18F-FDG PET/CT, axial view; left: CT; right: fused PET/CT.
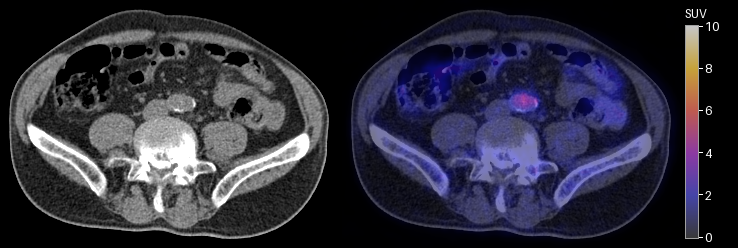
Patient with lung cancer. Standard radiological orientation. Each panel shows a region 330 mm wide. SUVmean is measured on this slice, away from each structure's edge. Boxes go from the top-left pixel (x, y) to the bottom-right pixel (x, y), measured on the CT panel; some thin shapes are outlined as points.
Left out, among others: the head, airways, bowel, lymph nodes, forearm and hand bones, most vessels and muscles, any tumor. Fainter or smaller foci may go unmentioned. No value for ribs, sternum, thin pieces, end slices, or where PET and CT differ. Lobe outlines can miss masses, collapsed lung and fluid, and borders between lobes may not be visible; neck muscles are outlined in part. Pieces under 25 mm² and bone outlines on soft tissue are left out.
Level of the iliac crests.
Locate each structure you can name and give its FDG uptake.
On this slice:
Left common iliac artery: (179, 97) to (195, 111)
Right common iliac artery: (167, 95) to (181, 110)
Right common iliac vein: (145, 111) to (152, 116)
Left deep back muscles: (168, 187) to (209, 225); SUVmean about 0.9
Right deep back muscles: (110, 183) to (152, 220); SUVmean about 0.8
Left gluteus medius: (234, 164) to (292, 194); SUVmean about 0.6
Right gluteus medius: (41, 154) to (84, 186); SUVmean about 0.7
Left psoas: (204, 121) to (244, 157); SUVmean about 1.0
Left iliacus: (238, 158) to (244, 162)
Right psoas: (90, 114) to (133, 150); SUVmean about 0.9
Left ilium: outline (302, 132) (309, 137) (309, 146) (303, 156) (250, 174) (235, 186) (220, 207) (214, 205) (211, 199) (214, 189) (234, 167) (272, 154); SUVmean about 1.5
Right ilium: outline (28, 123) (89, 158) (106, 180) (104, 193) (97, 196) (81, 172) (69, 162) (34, 145) (28, 136); SUVmean about 1.4
Vertebrae (parts of two levels): outline (185, 134) (192, 137) (195, 157) (215, 167) (213, 171) (199, 173) (192, 182) (186, 176) (173, 174) (178, 162) (158, 166) (147, 160) (149, 170) (141, 171) (130, 180) (129, 163) (108, 165) (111, 158) (138, 160) (142, 154) (141, 146) (178, 144) (185, 140) and (138, 172) to (150, 180) and (176, 177) to (186, 183) and (154, 189) to (161, 210); SUVmean about 1.7